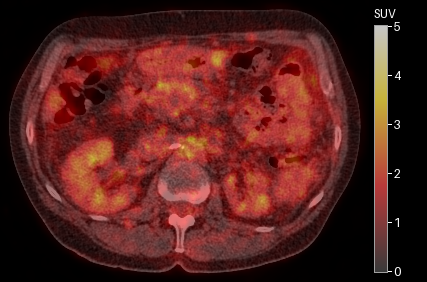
[18F]FDG PET/CT, axial slice; PET fused with CT.
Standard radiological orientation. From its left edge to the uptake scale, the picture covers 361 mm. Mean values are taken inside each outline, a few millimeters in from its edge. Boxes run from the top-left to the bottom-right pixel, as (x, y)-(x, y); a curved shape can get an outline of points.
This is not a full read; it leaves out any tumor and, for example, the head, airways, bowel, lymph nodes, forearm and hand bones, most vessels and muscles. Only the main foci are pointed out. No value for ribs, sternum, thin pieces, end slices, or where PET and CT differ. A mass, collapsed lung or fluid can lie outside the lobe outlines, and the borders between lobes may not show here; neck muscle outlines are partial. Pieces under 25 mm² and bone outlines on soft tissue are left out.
Abdomen.
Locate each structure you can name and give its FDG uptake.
| Structure | Location | Uptake |
|---|---|---|
| left kidney | (223, 172)-(269, 217) | mean SUV 2.1 |
| right kidney | (63, 138)-(136, 212) | mean SUV 2.2 |
| liver | (41, 86)-(57, 120) | - |
| pancreas | (149, 75)-(216, 117) | mean SUV 1.9 |
| spleen | (274, 167)-(309, 202) | mean SUV 1.8 |
| stomach with its contents | (138, 47)-(226, 77) | mean SUV 1.9 |
| aorta | (184, 140)-(205, 160) | mean SUV 2.3 |
| IVC | (138, 133)-(165, 160) | mean SUV 1.7 |
| portal or splenic vein | (183, 98)-(209, 112) | - |
| left paraspinal muscles | (187, 226)-(263, 259) | mean SUV 0.9 |
| right paraspinal muscles | (95, 221)-(172, 254) | mean SUV 0.8 |
| left psoas muscle | (210, 187)-(220, 211) | - |
| right psoas muscle | (144, 184)-(157, 205) | - |
| vertebra | (158, 183)-(208, 203) and (169, 215)-(194, 251) | - |
| right ribs | (27, 121)-(32, 142) and (46, 184)-(60, 200) and (89, 215)-(105, 219) | - |
| left ribs | (335, 126)-(340, 148) and (309, 192)-(323, 206) and (257, 227)-(273, 231) | - |